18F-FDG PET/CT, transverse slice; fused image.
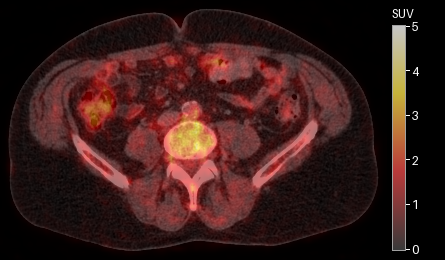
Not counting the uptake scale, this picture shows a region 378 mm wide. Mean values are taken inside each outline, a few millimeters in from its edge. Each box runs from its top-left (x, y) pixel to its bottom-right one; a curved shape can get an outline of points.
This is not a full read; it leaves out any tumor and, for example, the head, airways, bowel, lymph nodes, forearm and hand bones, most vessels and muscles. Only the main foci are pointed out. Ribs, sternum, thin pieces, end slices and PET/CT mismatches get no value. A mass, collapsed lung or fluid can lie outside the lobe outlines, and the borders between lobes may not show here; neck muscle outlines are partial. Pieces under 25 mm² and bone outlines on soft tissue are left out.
Lower abdomen, at the iliac crests.
[{"structure": "aorta", "location": "(182, 100) to (201, 116)", "uptake": "SUVmean 1.6"}, {"structure": "inferior vena cava", "location": "(157, 111) to (178, 126)", "uptake": "SUVmean 1.1"}, {"structure": "left deep back muscles", "location": "(202, 177) to (252, 227)", "uptake": "SUVmean 0.9"}, {"structure": "right deep back muscles", "location": "(131, 177) to (186, 227)", "uptake": "SUVmean 0.9"}, {"structure": "left gluteus medius", "location": "(284, 150) to (309, 173)"}, {"structure": "right gluteus medius", "location": "(80, 160) to (99, 176)"}, {"structure": "left psoas", "location": "(217, 120) to (256, 155)", "uptake": "SUVmean 0.8"}, {"structure": "right psoas", "location": "(127, 128) to (158, 161)", "uptake": "SUVmean 0.9"}, {"structure": "right iliacus", "location": "(110, 159) to (118, 166)"}, {"structure": "left ilium", "location": "outline (311, 119) (316, 122) (312, 138) (256, 189) (253, 186) (254, 174) (292, 144)", "uptake": "SUVmean 1.4"}, {"structure": "right ilium", "location": "outline (73, 133) (123, 174) (129, 187) (122, 189) (94, 167) (74, 146)", "uptake": "SUVmean 1.4"}, {"structure": "vertebrae (parts of two levels)", "location": "(164, 120) to (216, 158) and (204, 160) to (218, 175) and (167, 164) to (175, 175) and outline (202, 167) (213, 176) (196, 188) (195, 209) (191, 209) (188, 188) (178, 178) (174, 178) (173, 171) (174, 168) (179, 168) (192, 179)", "uptake": "SUVmean 2.8"}]